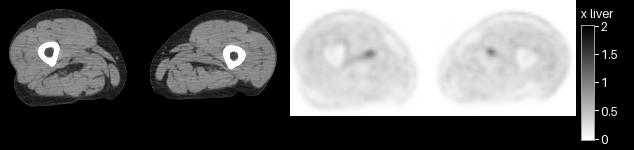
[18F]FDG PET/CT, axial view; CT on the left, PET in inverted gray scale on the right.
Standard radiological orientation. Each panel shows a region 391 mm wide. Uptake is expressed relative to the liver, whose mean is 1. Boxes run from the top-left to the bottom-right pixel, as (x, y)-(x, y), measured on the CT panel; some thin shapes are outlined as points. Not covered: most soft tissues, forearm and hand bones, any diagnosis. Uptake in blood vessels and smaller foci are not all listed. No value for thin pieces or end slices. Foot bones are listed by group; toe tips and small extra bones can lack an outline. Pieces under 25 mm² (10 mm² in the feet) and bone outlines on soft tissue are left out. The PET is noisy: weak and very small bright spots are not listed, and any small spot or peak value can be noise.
Thigh level.
Left femur (223, 45)-(245, 68): mean uptake 0.2 times the liver's. Right femur (38, 41)-(59, 66): mean uptake 0.2 times the liver's.